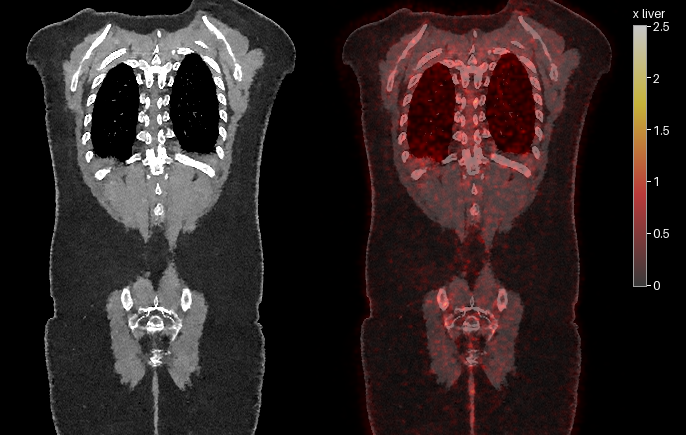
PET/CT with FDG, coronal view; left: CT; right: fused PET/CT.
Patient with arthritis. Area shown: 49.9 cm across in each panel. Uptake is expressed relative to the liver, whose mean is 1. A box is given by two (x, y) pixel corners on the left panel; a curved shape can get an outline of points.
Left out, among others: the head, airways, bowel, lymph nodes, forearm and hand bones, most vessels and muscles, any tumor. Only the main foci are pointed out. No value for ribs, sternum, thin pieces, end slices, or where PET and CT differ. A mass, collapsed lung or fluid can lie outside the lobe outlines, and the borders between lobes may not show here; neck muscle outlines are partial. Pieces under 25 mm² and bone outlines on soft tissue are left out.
The plane lies in the back part of the trunk.
[{"structure": "left lower lobe", "location": "(169, 52)-(219, 150)", "uptake": "mean uptake 0.4 times the liver's"}, {"structure": "right lower lobe", "location": "(91, 61)-(137, 158)", "uptake": "mean uptake 0.4 times the liver's"}, {"structure": "left deep back muscles", "location": "(160, 165)-(209, 239) and (159, 272)-(178, 306) and (159, 35)-(177, 61)", "uptake": "mean uptake 0.2 times the liver's"}, {"structure": "right deep back muscles", "location": "(105, 165)-(154, 235) and (135, 281)-(152, 308) and (135, 36)-(154, 61)", "uptake": "mean uptake 0.2 times the liver's"}, {"structure": "left gluteus maximus", "location": "(169, 296)-(204, 385)", "uptake": "mean uptake 0.2 times the liver's"}, {"structure": "right gluteus maximus", "location": "(108, 294)-(142, 381)", "uptake": "mean uptake 0.2 times the liver's"}, {"structure": "left ilium", "location": "(180, 286)-(191, 310)", "uptake": "mean uptake 0.4 times the liver's"}, {"structure": "right ilium", "location": "(121, 286)-(132, 309)", "uptake": "mean uptake 0.6 times the liver's"}, {"structure": "sacrum and coccyx", "location": "(128, 297)-(181, 331) and (149, 354)-(160, 364)", "uptake": "mean uptake 0.4 times the liver's"}, {"structure": "left scapula", "location": "outline (204, 15) (228, 42) (235, 61) (239, 65) (239, 79) (236, 79) (234, 75) (235, 61) (227, 48) (226, 42) (223, 38) (219, 38) (205, 23)"}, {"structure": "right scapula", "location": "outline (107, 24) (108, 24) (108, 26) (106, 30) (106, 33) (104, 34) (104, 36) (103, 38) (100, 41) (99, 41) (96, 45) (92, 47) (92, 49) (90, 50) (90, 53) (89, 55) (88, 56) (86, 56) (85, 58) (84, 58) (80, 62) (80, 65) (78, 69) (78, 75) (76, 76) (76, 85) (75, 86) (75, 88) (74, 90) (73, 90) (71, 88) (71, 81) (72, 80) (72, 77) (75, 73) (75, 72) (77, 71) (77, 69) (79, 68) (79, 64) (80, 63) (80, 61) (82, 59) (82, 57) (84, 56) (84, 55) (86, 53) (86, 51) (91, 45) (91, 42) (92, 42) (93, 40) (95, 39) (96, 37) (101, 33) (101, 32) (105, 28) (105, 26) (107, 25)"}, {"structure": "vertebrae (parts of 11 levels)", "location": "(157, 30)-(160, 35) and (154, 44)-(157, 50) and (171, 50)-(174, 53) and (152, 54)-(159, 61) and (138, 59)-(171, 75) and (145, 74)-(151, 86) and (158, 75)-(165, 86) and (144, 97)-(148, 109) and (157, 97)-(160, 106) and (157, 114)-(160, 123) and (144, 115)-(148, 124) and (158, 129)-(164, 141) and (145, 132)-(150, 143) and (142, 146)-(171, 173) and (155, 182)-(160, 193) and (154, 202)-(162, 214)", "uptake": "mean uptake 0.5 times the liver's"}, {"structure": "right ribs", "location": "outline (120, 49) (125, 49) (125, 51) (112, 58) (100, 68) (102, 61) (108, 55) (111, 55) (112, 52) and (126, 60)-(137, 66) and (92, 75)-(103, 88) and (136, 75)-(142, 83) and (140, 94)-(144, 103) and (87, 95)-(95, 105) and (138, 111)-(143, 121) and (84, 115)-(90, 126) and (137, 131)-(143, 140) and (82, 132)-(89, 144) and (85, 151)-(92, 161) and (128, 154)-(139, 163) and (94, 170)-(106, 179)"}, {"structure": "left ribs", "location": "(195, 41)-(206, 48) and (177, 47)-(190, 54) and (204, 56)-(219, 71) and (172, 62)-(179, 69) and (214, 77)-(223, 89) and (168, 77)-(172, 85) and (218, 94)-(225, 104) and (163, 95)-(168, 105) and (219, 110)-(226, 121) and (162, 112)-(168, 121) and (219, 127)-(225, 140) and (166, 130)-(173, 136) and (216, 146)-(222, 158) and outline (176, 154) (189, 157) (200, 164) (208, 165) (213, 170) (213, 175) (208, 175) (205, 171) (194, 165) (183, 164) (175, 158)"}]